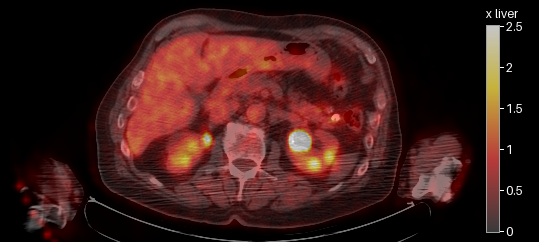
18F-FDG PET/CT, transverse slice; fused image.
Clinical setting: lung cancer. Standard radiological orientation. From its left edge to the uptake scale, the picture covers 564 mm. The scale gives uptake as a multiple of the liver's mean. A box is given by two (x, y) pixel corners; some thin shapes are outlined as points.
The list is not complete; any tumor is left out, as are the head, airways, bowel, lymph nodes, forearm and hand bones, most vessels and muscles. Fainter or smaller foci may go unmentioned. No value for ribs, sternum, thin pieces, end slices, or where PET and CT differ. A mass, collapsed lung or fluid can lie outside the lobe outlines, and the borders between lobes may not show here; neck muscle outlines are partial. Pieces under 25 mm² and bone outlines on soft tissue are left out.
The slice passes through the abdomen.
Gallbladder at (191, 88)-(206, 102). The left kidney is at (285, 130)-(338, 171), mean uptake 1.3 times the liver's. Right kidney (166, 134)-(205, 173): mean uptake 1.3 times the liver's. The liver is at (127, 31)-(286, 155), here 1.0 times the whole liver's mean. Pancreas (230, 72)-(281, 96) and outline (288, 89) (299, 94) (300, 101) (318, 108) (329, 118) (331, 126) (325, 128) (320, 121) (311, 120) (299, 111) (292, 110) (289, 107) (291, 101): mean uptake 0.7 times the liver's. Spleen at (329, 153)-(356, 183). Stomach (242, 40)-(331, 79): mean uptake 0.7 times the liver's. Aorta (246, 103)-(265, 121): mean uptake 0.9 times the liver's. The inferior vena cava is at (210, 101)-(238, 123), mean uptake 0.9 times the liver's. Portal and splenic vein: (255, 86)-(263, 91) and (274, 92)-(278, 96). Left deep back muscles, (246, 179)-(304, 209), mean uptake 0.4 times the liver's. Right deep back muscles (178, 176)-(236, 205): mean uptake 0.4 times the liver's. Left psoas at (268, 142)-(277, 167). The right psoas is at (211, 139)-(222, 162). Left humerus, (413, 156)-(458, 197), mean uptake 0.2 times the liver's. Right humerus: (29, 200)-(42, 208) and (50, 205)-(62, 213). The vertebra is at outline (241, 127) (263, 136) (264, 155) (259, 168) (276, 179) (258, 177) (257, 173) (255, 178) (247, 178) (242, 185) (241, 199) (238, 199) (240, 181) (237, 176) (228, 169) (210, 172) (206, 170) (229, 163) (224, 142) (232, 130), mean uptake 0.6 times the liver's. Right ribs: (127, 98)-(135, 109) and (118, 115)-(123, 127) and (121, 141)-(128, 156) and (150, 177)-(160, 185). Left ribs: (366, 136)-(372, 147) and (358, 162)-(367, 175) and (330, 184)-(341, 190).
On PET there is increased uptake at (289, 131)-(310, 150) and (311, 160)-(317, 167), in or next to the left kidney (brightest of these: peak over 2.5 x liver, where the scale ends). Increased uptake in or close to the right kidney lies at (204, 134)-(210, 143); peak over 2.5 x liver, where the scale ends.